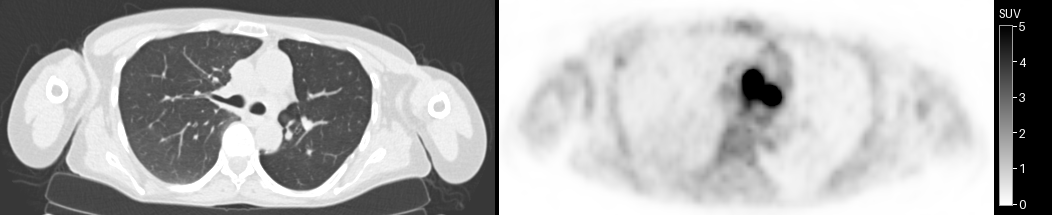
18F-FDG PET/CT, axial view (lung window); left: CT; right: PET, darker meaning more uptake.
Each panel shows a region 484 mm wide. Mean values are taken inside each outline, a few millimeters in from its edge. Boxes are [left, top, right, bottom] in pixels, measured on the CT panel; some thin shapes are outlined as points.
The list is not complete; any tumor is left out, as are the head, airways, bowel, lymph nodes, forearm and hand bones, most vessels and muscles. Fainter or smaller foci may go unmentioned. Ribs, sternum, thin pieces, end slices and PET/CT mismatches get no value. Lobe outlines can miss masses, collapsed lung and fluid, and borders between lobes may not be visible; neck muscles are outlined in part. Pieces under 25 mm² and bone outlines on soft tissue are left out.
Thoracic level.
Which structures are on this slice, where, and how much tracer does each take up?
Left lower lobe, [259, 150, 337, 189], SUVmean about 0.4. Right lower lobe [128, 108, 240, 184]: SUVmean about 0.8. Left upper lobe, [274, 39, 372, 169], SUVmean about 0.4. The right upper lobe is at [119, 31, 261, 136], SUVmean about 0.5. Aorta, [256, 51, 290, 92] and [256, 120, 281, 149], SUVmean about 1.6. The left deep back muscles are at [244, 180, 267, 196], SUVmean about 1.0. Right deep back muscles, [208, 179, 233, 195], SUVmean about 1.2. Left humerus, [428, 92, 449, 117], SUVmean about 0.7. The right humerus is at [46, 76, 67, 102], SUVmean about 1.1. Left scapula at [334, 147, 385, 193]. Right scapula: [106, 152, 143, 193]. The sternum is at [234, 22, 266, 36]. Vertebrae (parts of two levels): [222, 125, 253, 155] and [222, 162, 235, 176] and [239, 165, 253, 176] and [231, 176, 244, 187]. The right ribs are at [188, 25, 204, 30] and [136, 37, 148, 47] and [116, 59, 124, 72] and [111, 88, 116, 105] and [119, 123, 127, 150] and outline 220,155 223,159 220,169 197,189 174,189 174,187 184,187 201,179 216,164. The left ribs are at [302, 36, 320, 42] and [348, 48, 361, 58] and [370, 74, 378, 87] and [371, 103, 377, 122] and [359, 133, 369, 150] and outline 256,154 260,166 274,182 298,193 321,187 339,168 346,167 337,181 320,195 288,195 264,183 251,162.
Focal uptake in the chest, left of the midline, next to the aorta, at [242, 69, 283, 108]: peak over SUV 5, where the scale ends.